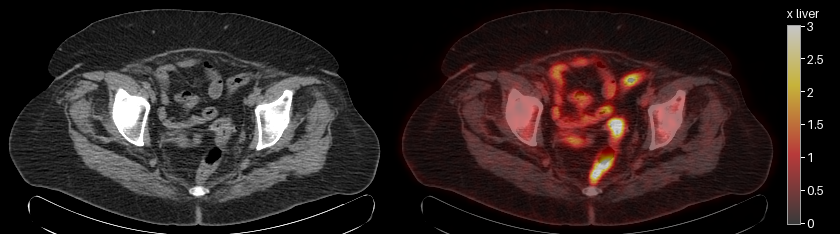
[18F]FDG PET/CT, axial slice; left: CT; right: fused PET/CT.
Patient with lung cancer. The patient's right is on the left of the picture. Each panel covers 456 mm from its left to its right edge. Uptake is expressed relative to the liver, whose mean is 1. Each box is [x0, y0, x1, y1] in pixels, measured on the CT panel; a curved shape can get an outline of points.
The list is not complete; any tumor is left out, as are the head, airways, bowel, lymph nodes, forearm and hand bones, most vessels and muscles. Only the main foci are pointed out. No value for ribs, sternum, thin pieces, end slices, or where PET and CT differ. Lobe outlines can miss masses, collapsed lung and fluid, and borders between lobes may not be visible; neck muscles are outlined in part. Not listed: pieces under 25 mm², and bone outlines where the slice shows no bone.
The slice passes through the pelvis.
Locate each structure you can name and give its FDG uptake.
[{"structure": "left external iliac or femoral artery", "location": "[254, 87, 261, 94]"}, {"structure": "right external iliac or femoral artery", "location": "[143, 82, 149, 88]"}, {"structure": "left external iliac or femoral vein", "location": "[247, 93, 256, 105]"}, {"structure": "right external iliac or femoral vein", "location": "[148, 88, 155, 100]"}, {"structure": "left gluteus maximus", "location": "outline 323,144 326,148 324,159 315,170 293,173 256,192 234,199 223,199 218,194 230,183 269,162", "uptake": "mean uptake 0.2 times the liver's"}, {"structure": "right gluteus maximus", "location": "outline 78,140 137,164 173,187 177,195 169,199 133,191 85,163 76,149", "uptake": "mean uptake 0.3 times the liver's"}, {"structure": "left gluteus medius", "location": "[290, 99, 329, 151]", "uptake": "mean uptake 0.3 times the liver's"}, {"structure": "right gluteus medius", "location": "[70, 101, 98, 139]", "uptake": "mean uptake 0.3 times the liver's"}, {"structure": "left gluteus minimus", "location": "outline 303,92 309,96 303,120 290,140 282,145 280,141", "uptake": "mean uptake 0.3 times the liver's"}, {"structure": "right gluteus minimus", "location": "outline 94,91 99,95 118,136 111,135 96,118 91,100", "uptake": "mean uptake 0.4 times the liver's"}, {"structure": "left iliopsoas", "location": "[258, 77, 300, 101]", "uptake": "mean uptake 0.3 times the liver's"}, {"structure": "right iliopsoas", "location": "[105, 73, 145, 97]", "uptake": "mean uptake 0.4 times the liver's"}, {"structure": "left ilium and acetabulum", "location": "[255, 91, 292, 149]", "uptake": "mean uptake 0.7 times the liver's"}, {"structure": "right ilium and acetabulum", "location": "[113, 90, 149, 145]", "uptake": "mean uptake 0.7 times the liver's"}, {"structure": "coccyx or lowest sacrum", "location": "[191, 187, 205, 195]"}]
There is also increased uptake at [215, 119, 229, 136] and [232, 76, 243, 84] (brightest of these: peak over 3 x liver, where the scale ends), outside the named organs. Uptake is also increased at [198, 157, 219, 180] (peak over 3 x liver, where the scale ends).